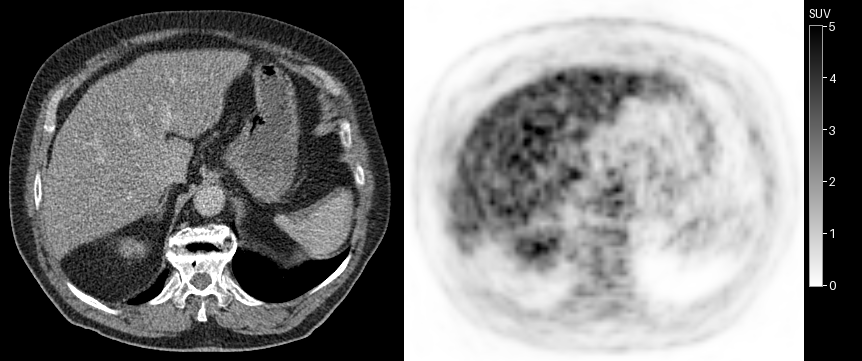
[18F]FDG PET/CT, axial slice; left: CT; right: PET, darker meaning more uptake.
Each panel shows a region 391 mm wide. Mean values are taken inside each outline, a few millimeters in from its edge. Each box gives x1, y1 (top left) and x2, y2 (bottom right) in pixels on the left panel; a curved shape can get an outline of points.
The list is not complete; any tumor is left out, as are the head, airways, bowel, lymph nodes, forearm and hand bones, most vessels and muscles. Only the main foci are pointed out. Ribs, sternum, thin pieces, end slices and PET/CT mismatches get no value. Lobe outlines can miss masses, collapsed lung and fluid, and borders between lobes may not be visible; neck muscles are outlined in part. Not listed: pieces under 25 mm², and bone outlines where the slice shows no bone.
Lower chest and upper abdomen.
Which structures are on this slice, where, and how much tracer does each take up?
On this slice:
Right adrenal gland: x1=150 y1=188 x2=169 y2=221
Right kidney: x1=124 y1=241 x2=143 y2=252
Liver: x1=44 y1=50 x2=250 y2=257; SUVmean 2.9
Left lower lobe: x1=233 y1=250 x2=347 y2=301; SUVmean 0.1, well below the liver
Right lower lobe: outline 164,272 167,272 161,291 149,300 134,303 134,299 150,290
Spleen: x1=274 y1=190 x2=352 y2=257
Stomach: x1=222 y1=62 x2=300 y2=201; SUVmean 1.2, below the liver
Aorta: x1=193 y1=185 x2=224 y2=217; SUVmean 2.9, similar to the liver
Inferior vena cava: x1=164 y1=171 x2=184 y2=184
Portal and splenic vein: x1=164 y1=116 x2=169 y2=127
Left deep back muscles: x1=210 y1=302 x2=276 y2=329; SUVmean 0.9
Right deep back muscles: x1=131 y1=302 x2=195 y2=331; SUVmean 1.1
Vertebrae (parts of three levels): x1=170 y1=225 x2=227 y2=243 and x1=167 y1=242 x2=235 y2=306 and x1=197 y1=302 x2=206 y2=320; SUVmean 2.0
Right ribs: x1=44 y1=125 x2=53 y2=130 and x1=34 y1=175 x2=39 y2=209 and outline 176,274 179,282 172,294 160,303 150,303 and x1=68 y1=284 x2=116 y2=314
Left ribs: x1=342 y1=124 x2=350 y2=146 and x1=356 y1=167 x2=363 y2=183 and x1=310 y1=256 x2=349 y2=294 and outline 225,277 250,298 261,303 247,304 236,298 227,287
On PET there is increased uptake at x1=128 y1=243 x2=143 y2=253, in or next to the right kidney (peak above SUV 5, the top of the scale).